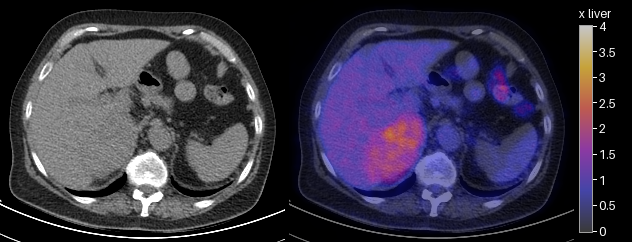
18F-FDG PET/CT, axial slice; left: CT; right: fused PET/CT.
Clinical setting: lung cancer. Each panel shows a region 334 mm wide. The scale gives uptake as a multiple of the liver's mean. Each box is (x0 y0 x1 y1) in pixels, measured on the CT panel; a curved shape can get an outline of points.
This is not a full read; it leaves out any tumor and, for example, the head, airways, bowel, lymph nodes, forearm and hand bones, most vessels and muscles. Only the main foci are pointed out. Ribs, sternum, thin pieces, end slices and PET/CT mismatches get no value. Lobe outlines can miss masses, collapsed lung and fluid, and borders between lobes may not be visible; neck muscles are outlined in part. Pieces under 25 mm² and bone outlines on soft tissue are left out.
Lower chest and upper abdomen.
| Structure | Location | Uptake |
|---|---|---|
| liver | (31 38 168 188) | mean uptake on this slice 1.0 times the whole liver's mean |
| left lower lobe | (173 183 214 196) | - |
| right lower lobe | (89 185 113 196) | - |
| pancreas | (144 93 171 109) | - |
| spleen | (187 123 248 182) | mean uptake 0.6 times the liver's |
| stomach | (136 69 162 92) | mean uptake 0.5 times the liver's |
| aorta | (148 125 171 150) | mean uptake 0.8 times the liver's |
| portal and splenic vein | (100 93 111 101) | - |
| left deep back muscles | (151 200 191 218) | mean uptake 0.3 times the liver's |
| right deep back muscles | (99 195 139 213) | mean uptake 0.4 times the liver's |
| vertebrae (parts of two levels) | (131 153 166 185) and (134 189 140 193) and (155 192 161 196) and (133 194 160 215) | - |
| right ribs | (39 63 50 79) and (26 102 30 118) and (33 153 45 175) and (72 196 94 202) | - |
| left ribs | (246 84 254 99) and (255 116 261 133) and (239 161 252 182) and (195 201 213 207) | - |
A focus of increased uptake lies in the lower chest or upper abdomen, right of the midline, at (94 122 127 152); peak uptake 2.7 times the liver's mean. A focus of increased uptake lies in the lower chest or upper abdomen, right of the midline, at (99 152 106 158); peak uptake 2.2 times the liver's mean.